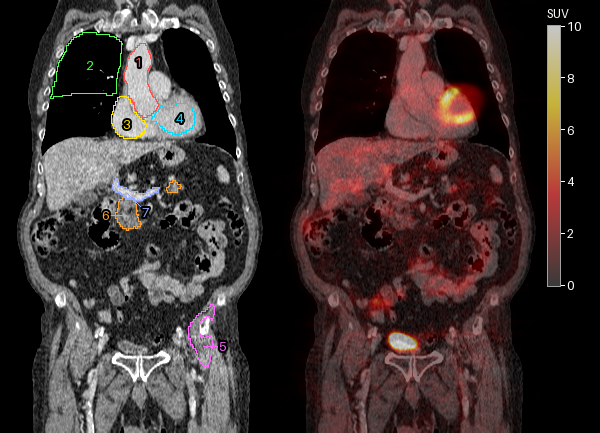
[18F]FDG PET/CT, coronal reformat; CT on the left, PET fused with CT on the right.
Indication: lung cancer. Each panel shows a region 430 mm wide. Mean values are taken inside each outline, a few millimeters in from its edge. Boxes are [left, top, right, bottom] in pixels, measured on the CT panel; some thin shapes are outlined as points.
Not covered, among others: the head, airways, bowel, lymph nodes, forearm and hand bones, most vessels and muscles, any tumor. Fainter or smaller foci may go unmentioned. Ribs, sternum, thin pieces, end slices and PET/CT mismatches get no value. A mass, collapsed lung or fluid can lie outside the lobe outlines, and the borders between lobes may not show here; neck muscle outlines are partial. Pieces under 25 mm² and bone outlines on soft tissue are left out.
The plane lies in the middle of the trunk.
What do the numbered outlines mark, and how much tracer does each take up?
1: aorta, SUVmean 2.0, similar to the liver
2: right upper lobe, SUVmean 0.3, well below the liver
3: right atrium, SUVmean 1.4, below the liver
4: left ventricle, SUVmean 3.7, well above the liver
5: left iliopsoas, SUVmean 1.0
6: pancreas, SUVmean 1.3, below the liver
7: portal and splenic vein, SUVmean 1.6, similar to the liver
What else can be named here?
Urinary bladder: [118, 339, 146, 355]; peak above SUV 10, the top of the scale
Gallbladder: [73, 191, 97, 205]; SUVmean 1.5, below the liver
Liver: [44, 137, 169, 211] and [126, 172, 135, 181]; SUVmean 1.8 outside the focus
Left lower lobe: [196, 109, 234, 156]; SUVmean 0.1, well below the liver
Right lower lobe: [41, 118, 104, 153]; SUVmean 0.3, well below the liver
Right middle lobe: [47, 94, 116, 130]; SUVmean 0.3, well below the liver
Left upper lobe: [162, 28, 224, 119]; SUVmean 0.2, well below the liver
Spleen: [217, 165, 229, 183]; SUVmean 1.2, below the liver
Stomach: [159, 144, 184, 166]; SUVmean 1.6, similar to the liver
Myocardium: outline 176,94 186,94 194,97 201,109 203,123 200,130 191,138 166,140 156,136 150,122 155,122 164,131 172,135 186,133 195,125 195,111 187,102 176,102 168,108 163,106 162,101 165,97 175,96; SUVmean 3.4, above the liver
Right ventricle: [141, 124, 154, 138]
Left external iliac or femoral artery: [176, 326, 182, 335]
Right external iliac or femoral artery: [95, 326, 103, 336]
Left external iliac or femoral vein: [173, 334, 180, 346]
Right external iliac or femoral vein: [97, 334, 107, 351]; SUVmean 0.7, well below the liver
Pulmonary artery: [148, 71, 169, 96]; SUVmean 2.0, similar to the liver
Right iliopsoas: [66, 309, 91, 378]; SUVmean 0.9
Left pubic bone: [140, 351, 170, 381]; SUVmean 0.9
Left hip bone: [200, 319, 208, 335]
Left ilium: [217, 292, 224, 306]
Right pubic bone: [112, 352, 138, 380]; SUVmean 0.8
Right ilium: [54, 294, 65, 306]
Left clavicle: [143, 9, 158, 27]; SUVmean 0.9
Right clavicle: [113, 9, 127, 27]; SUVmean 1.1
Right ribs: [98, 21, 101, 25] and [73, 30, 81, 35] and [56, 49, 63, 57] and [48, 67, 53, 76] and [44, 86, 49, 95] and [42, 103, 48, 110] and [40, 129, 44, 140] and [38, 163, 41, 171]
Left ribs: [167, 22, 178, 27] and [190, 28, 198, 33] and [207, 41, 212, 48] and [214, 64, 220, 72] and [219, 81, 224, 89] and [223, 92, 228, 100] and [228, 114, 234, 126] and [235, 148, 239, 156] and [237, 172, 242, 181]
Focal uptake in the liver, at [110, 167, 114, 170]: peak SUV 4.1 in this picture.
There is increased uptake outside the named organs at [100, 300, 106, 305] (peak SUV 4.6 in this picture).